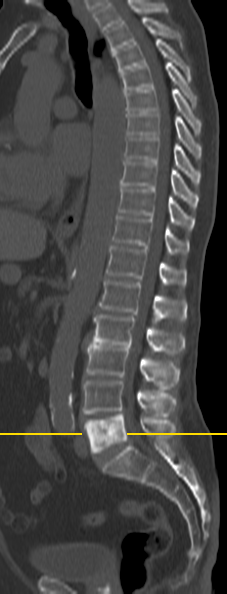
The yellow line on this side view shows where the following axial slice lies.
Level: L5.
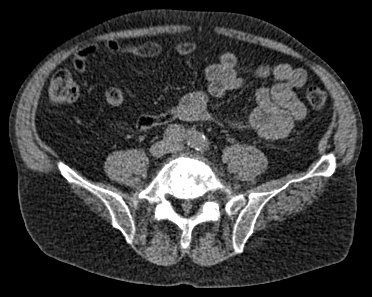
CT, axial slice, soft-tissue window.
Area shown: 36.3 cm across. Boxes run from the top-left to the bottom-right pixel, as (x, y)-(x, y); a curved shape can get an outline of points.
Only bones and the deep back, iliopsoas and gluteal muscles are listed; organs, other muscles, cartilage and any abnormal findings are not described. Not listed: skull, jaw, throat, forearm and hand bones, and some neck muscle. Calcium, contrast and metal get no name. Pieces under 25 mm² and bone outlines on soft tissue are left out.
L5 vertebra: outline (179, 158) (201, 162) (221, 186) (196, 197) (162, 193) (165, 203) (179, 218) (195, 221) (205, 212) (203, 209) (216, 218) (196, 223) (185, 246) (180, 241) (183, 230) (176, 222) (157, 218) (165, 205) (163, 199) (159, 197) (151, 201) (140, 197) (163, 167). Left ilium at outline (328, 153) (335, 155) (335, 171) (300, 181) (269, 198) (259, 210) (242, 251) (236, 254) (233, 248) (234, 224) (248, 205) (249, 193) (278, 189) (290, 179) (309, 172). Right ilium at outline (59, 161) (85, 181) (121, 196) (135, 226) (132, 243) (128, 243) (123, 233) (112, 225) (112, 216) (105, 202) (62, 175) (57, 166). The sacrum is at (225, 195)-(245, 215) and (208, 202)-(218, 211). Left deep back muscles at (194, 227)-(228, 263). Right deep back muscles: (139, 216)-(179, 261). Left gluteus medius: (257, 176)-(325, 229). Right gluteus medius at outline (72, 184) (95, 195) (104, 204) (108, 217) (103, 220) (72, 195) (68, 189). Left psoas: (223, 145)-(264, 178). Left iliacus at (254, 181)-(278, 191). The right psoas is at (106, 150)-(147, 181).